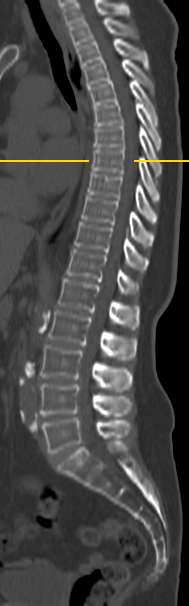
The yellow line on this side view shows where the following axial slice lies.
The slice is at T8.
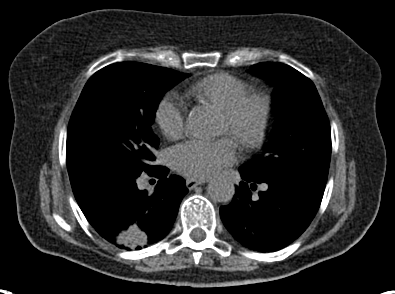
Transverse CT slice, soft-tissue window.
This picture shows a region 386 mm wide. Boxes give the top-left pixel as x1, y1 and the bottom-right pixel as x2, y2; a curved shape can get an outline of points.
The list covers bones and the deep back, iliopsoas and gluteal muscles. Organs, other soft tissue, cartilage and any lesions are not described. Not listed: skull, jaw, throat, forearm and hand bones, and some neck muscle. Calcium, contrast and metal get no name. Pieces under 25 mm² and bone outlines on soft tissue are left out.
Part of T7 at x1=194 y1=251 x2=200 y2=263. T8: x1=166 y1=196 x2=230 y2=255. Left rib 5 at x1=284 y1=57 x2=313 y2=78. Left rib 6: x1=332 y1=123 x2=337 y2=152. Left rib 7 at x1=320 y1=179 x2=331 y2=213. Left rib 8 at outline 292,245 297,245 296,249 287,256 273,261 251,258 241,253 244,251 246,253 271,254 285,250. Right rib 5 at x1=87 y1=53 x2=119 y2=75. Right rib 6: x1=60 y1=130 x2=65 y2=167. Right rib 7 at x1=70 y1=199 x2=91 y2=236. The right rib 8 is at outline 167,240 169,242 165,248 151,255 141,256 140,258 126,258 121,255 145,250 and x1=174 y1=226 x2=179 y2=233. The sternum is at x1=183 y1=53 x2=218 y2=67. The right scapula is at x1=55 y1=215 x2=69 y2=229. Left paraspinal muscles at x1=201 y1=251 x2=243 y2=269. Right paraspinal muscles at x1=151 y1=250 x2=191 y2=267.